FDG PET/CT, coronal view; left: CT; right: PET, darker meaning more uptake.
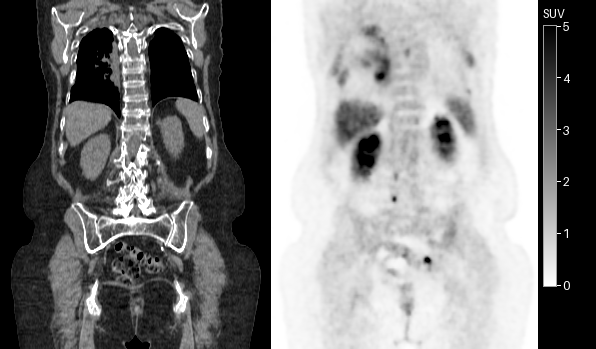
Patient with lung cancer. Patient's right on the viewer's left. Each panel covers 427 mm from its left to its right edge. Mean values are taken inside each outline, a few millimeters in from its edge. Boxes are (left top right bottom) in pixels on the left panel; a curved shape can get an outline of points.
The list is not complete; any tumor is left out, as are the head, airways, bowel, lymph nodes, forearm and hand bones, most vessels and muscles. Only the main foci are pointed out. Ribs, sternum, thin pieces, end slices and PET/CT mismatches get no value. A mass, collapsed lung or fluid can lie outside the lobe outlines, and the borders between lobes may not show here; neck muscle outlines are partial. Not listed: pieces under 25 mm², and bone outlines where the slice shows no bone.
The plane lies in the back part of the trunk.
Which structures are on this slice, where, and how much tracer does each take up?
The left kidney is at (157 116 182 157), SUVmean 4.7. The right kidney is at (79 133 109 180), above SUV 5, the top of the scale. Liver, (65 102 111 146), SUVmean 3.1. Left lower lobe, (148 28 197 104), SUVmean 0.7. The right lower lobe is at (69 32 119 117), SUVmean 0.9. The right upper lobe is at (102 30 111 39) and (93 28 97 32). Spleen, (175 98 203 138), SUVmean 2.6. The left deep back muscles are at (134 9 150 29) and (149 181 156 187), SUVmean 1.0. The right deep back muscles are at (111 11 128 31), SUVmean 1.0. Left gluteus maximus, (193 230 224 348), SUVmean 0.8. Right gluteus maximus (49 233 78 346): SUVmean 0.8. Left gluteus medius (187 209 201 246): SUVmean 0.8. The right gluteus medius is at (65 209 83 255), SUVmean 0.8. Left ilium (167 200 192 252): SUVmean 1.6. Left hip bone, (173 282 187 313), SUVmean 0.6. The right ilium is at (71 202 101 253), SUVmean 1.3. Right hip bone, (86 281 100 315), SUVmean 0.7. Sacrum, (97 214 172 246), SUVmean 1.1. Left scapula: outline 203,5 206,5 206,11 196,19 192,28 193,38 195,39 196,44 195,48 192,43 191,23 180,17 177,11 185,18 193,18 199,13. Right scapula at outline 52,9 54,9 56,12 56,15 59,20 61,21 62,23 64,23 65,25 74,25 75,23 79,20 80,16 81,16 82,14 81,18 79,21 79,24 77,25 71,25 70,27 68,27 67,28 67,31 66,32 67,46 65,51 65,55 66,56 66,60 65,62 64,62 63,60 63,53 65,50 65,47 66,46 66,33 63,26 58,22 55,16 53,15 52,13. Vertebrae (parts of 16 levels) (130 7 132 10) and (130 14 132 20) and (126 25 136 32) and (133 30 147 41) and (117 32 131 41) and (123 42 129 60) and (135 42 140 59) and (122 60 142 71) and (122 72 143 85) and (123 84 147 99) and (123 98 148 113) and (122 114 148 127) and (121 128 148 141) and (121 142 125 153) and (137 144 148 166) and outline 122,153 124,156 123,164 126,168 130,163 139,168 142,181 140,183 138,183 133,171 130,172 128,180 123,181 124,170 122,167 116,166 114,162 114,160 119,159 and (141 154 147 164) and (123 170 146 197) and (107 172 122 185) and outline 146,184 148,190 144,193 147,200 144,206 135,197 129,202 127,208 125,208 121,199 116,199 115,201 118,195 118,188 121,189 123,197 128,198 133,189 137,195 142,196 and (138 198 158 213) and (110 200 131 213): SUVmean 1.3. The right ribs are at (110 26 117 34) and (76 28 86 34) and (118 39 122 50) and (71 42 77 50) and (71 54 75 64) and (70 72 74 83) and (66 93 68 102) and (60 118 63 131) and (59 144 61 153). The left ribs are at (164 25 182 31) and (147 26 157 34) and (182 37 189 45) and (142 40 145 48) and (187 49 192 59) and (191 70 195 80) and (197 89 201 102) and (204 118 207 131) and (207 147 211 159).
On PET there is increased uptake at (165 121 176 127) and (167 133 178 141), in or next to the left kidney (brightest of these: peak above SUV 5, the top of the scale). On PET there is increased uptake at (86 135 107 167), in or next to the right kidney (peak above SUV 5, the top of the scale).
There is a focus of increased uptake in the chest, right of the midline, next to the right lower lobe (peak above SUV 5, the top of the scale), at (105 72 112 78).
There is increased uptake outside the named organs at (154 258 158 262) (peak above SUV 5, the top of the scale).